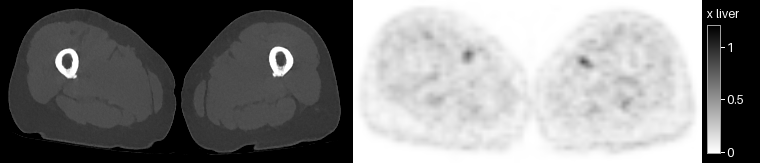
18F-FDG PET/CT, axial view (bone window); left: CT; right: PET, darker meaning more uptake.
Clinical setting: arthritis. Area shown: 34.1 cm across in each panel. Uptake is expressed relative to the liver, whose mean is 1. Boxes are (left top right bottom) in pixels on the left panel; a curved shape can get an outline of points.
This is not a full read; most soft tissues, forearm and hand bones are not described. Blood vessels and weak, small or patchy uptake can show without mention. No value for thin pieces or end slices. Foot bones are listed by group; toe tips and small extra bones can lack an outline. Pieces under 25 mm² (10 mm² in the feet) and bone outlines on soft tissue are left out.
Thighs.
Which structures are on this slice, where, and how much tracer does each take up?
Structures:
- Left femur: (268 44 293 76); about 0.2 x liver
- Right femur: (55 46 78 77); about 0.1 x liver